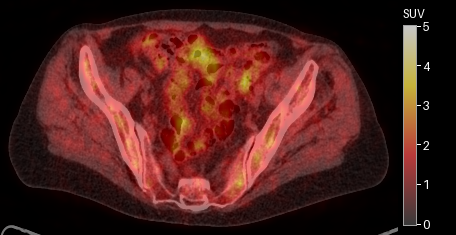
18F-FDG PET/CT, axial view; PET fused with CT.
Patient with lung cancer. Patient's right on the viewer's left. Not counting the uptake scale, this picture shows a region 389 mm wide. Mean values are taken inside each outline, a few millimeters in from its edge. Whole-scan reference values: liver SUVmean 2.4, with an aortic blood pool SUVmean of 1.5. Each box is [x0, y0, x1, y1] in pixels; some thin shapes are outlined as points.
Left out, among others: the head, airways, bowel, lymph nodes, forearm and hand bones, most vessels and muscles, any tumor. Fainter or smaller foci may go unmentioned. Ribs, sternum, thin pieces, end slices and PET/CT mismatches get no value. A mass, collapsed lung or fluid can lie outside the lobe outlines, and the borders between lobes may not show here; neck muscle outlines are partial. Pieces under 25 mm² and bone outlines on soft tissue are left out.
Pelvic level.
On this slice:
- Left iliac artery: [255, 84, 262, 93]
- Right iliac artery: [141, 77, 149, 87]
- Left iliac vein: [250, 93, 260, 107]
- Right iliac vein: [141, 88, 149, 103]
- Left gluteus maximus: outline 329,141 343,144 339,163 301,173 262,195 247,198 290,157 310,145; SUVmean 0.9
- Right gluteus maximus: outline 49,130 74,131 97,145 137,182 148,196 149,203 139,200 86,164 53,152 47,144; SUVmean 1.0
- Left gluteus medius: outline 340,70 348,76 354,90 357,107 354,132 343,138 312,140 287,150 287,144 301,128 335,107 338,98 335,77 336,71; SUVmean 1.1
- Right gluteus medius: outline 56,57 60,61 61,83 69,98 111,133 114,147 106,146 77,127 55,126 42,120 39,115 42,82 47,67; SUVmean 1.2
- Left gluteus minimus: outline 326,65 335,68 331,100 299,129 289,130 296,117 315,100; SUVmean 1.1
- Right gluteus minimus: outline 70,48 75,54 78,81 106,121 98,120 82,106 67,84 62,67; SUVmean 1.0
- Left iliopsoas: outline 312,47 319,53 309,57 285,95 277,103 272,103 264,95 264,79 269,74 278,73; SUVmean 1.2
- Right iliopsoas: outline 89,39 112,67 134,71 138,83 128,100 116,100 102,83 87,43; SUVmean 1.2
- Left ilium: outline 310,60 318,66 312,102 287,127 266,168 250,186 247,162 256,136; SUVmean 1.9
- Right ilium: outline 82,46 89,47 106,91 132,119 141,156 140,181 122,158 107,116 82,88 79,79; SUVmean 1.9
- Sacrum: outline 136,127 141,127 146,133 161,183 171,195 176,192 181,179 204,179 210,192 218,196 227,188 234,162 243,146 253,138 244,162 246,189 223,208 210,204 193,211 181,208 173,201 154,203 142,178 144,159; SUVmean 1.6